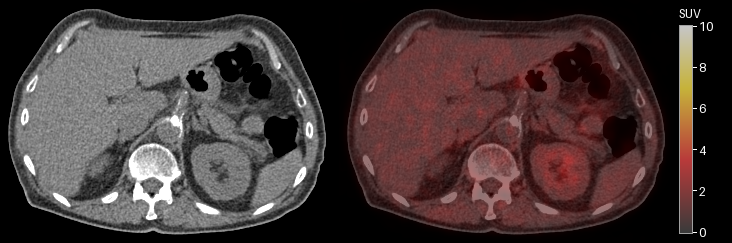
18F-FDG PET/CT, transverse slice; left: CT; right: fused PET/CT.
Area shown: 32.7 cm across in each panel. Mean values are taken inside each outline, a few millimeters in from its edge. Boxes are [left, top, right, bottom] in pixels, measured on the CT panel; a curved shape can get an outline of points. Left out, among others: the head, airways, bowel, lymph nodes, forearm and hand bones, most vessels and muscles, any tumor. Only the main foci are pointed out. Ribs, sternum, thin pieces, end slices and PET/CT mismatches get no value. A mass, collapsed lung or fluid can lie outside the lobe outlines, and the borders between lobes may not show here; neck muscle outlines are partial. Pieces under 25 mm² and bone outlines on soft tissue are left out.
Abdominal level.
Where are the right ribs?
At [26, 76, 37, 90] and [22, 108, 27, 123] and [23, 154, 33, 173] and [53, 193, 68, 206] and [102, 193, 116, 203].
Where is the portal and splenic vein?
At [126, 94, 138, 100].
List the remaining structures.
Left deep back muscles: [159, 198, 210, 224]; SUVmean 1.3
Vertebrae (parts of two levels): [130, 144, 179, 203] and [137, 191, 165, 218]; SUVmean 1.4
Left adrenal gland: [193, 117, 210, 133]
Left kidney: [191, 142, 250, 200]; SUVmean 2.0
Left ribs: [296, 88, 306, 106] and [307, 122, 312, 136] and [294, 167, 306, 184] and [254, 203, 273, 213] and [197, 204, 216, 213]
Right kidney: [88, 154, 110, 176]
Pancreas: outline 202,102 229,117 235,125 235,132 261,144 266,155 260,156 244,143 222,138 203,118 200,112; SUVmean 1.3
Right adrenal gland: [113, 133, 130, 144]
Right deep back muscles: [91, 196, 145, 221]; SUVmean 1.3
Spleen: [251, 150, 301, 206]; SUVmean 1.4
Liver: [28, 33, 229, 195]; SUVmean 1.4
Inferior vena cava: [119, 111, 147, 135]; SUVmean 1.2
Stomach: [180, 64, 219, 104]; SUVmean 1.2
Aorta: [157, 117, 181, 141]; SUVmean 1.2